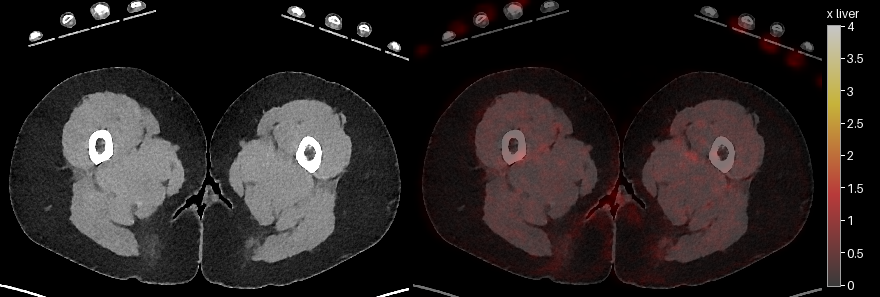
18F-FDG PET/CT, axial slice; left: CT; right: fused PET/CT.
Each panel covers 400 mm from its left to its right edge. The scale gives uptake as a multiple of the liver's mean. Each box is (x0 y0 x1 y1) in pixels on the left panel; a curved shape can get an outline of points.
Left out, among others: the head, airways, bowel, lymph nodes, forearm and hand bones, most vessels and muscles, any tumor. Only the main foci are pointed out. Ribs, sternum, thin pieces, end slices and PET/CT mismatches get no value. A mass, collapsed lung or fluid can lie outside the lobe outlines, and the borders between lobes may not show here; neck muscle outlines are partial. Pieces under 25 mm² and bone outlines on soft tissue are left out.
Upper thighs.
Anatomy and uptake:
Left gluteus maximus: (259 188 332 260); mean uptake 0.3 times the liver's
Right gluteus maximus: (75 187 134 252); mean uptake 0.3 times the liver's
Left femur: (296 134 321 171); mean uptake 0.2 times the liver's
Right femur: (88 128 112 163); mean uptake 0.3 times the liver's